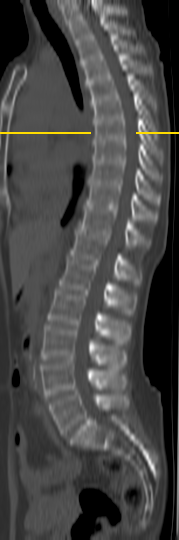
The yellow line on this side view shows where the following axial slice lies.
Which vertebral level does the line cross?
The line crosses the T7 vertebral body.
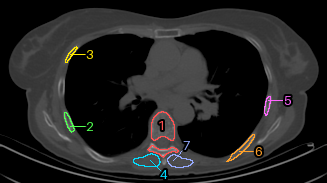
Transverse CT slice, bone window.
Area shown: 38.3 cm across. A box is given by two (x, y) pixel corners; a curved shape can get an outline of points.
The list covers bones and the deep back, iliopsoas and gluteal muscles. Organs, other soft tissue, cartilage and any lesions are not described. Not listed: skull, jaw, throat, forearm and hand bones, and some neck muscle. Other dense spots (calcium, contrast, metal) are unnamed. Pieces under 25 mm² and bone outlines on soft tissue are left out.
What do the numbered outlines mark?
1: T7 vertebra
2: right 6th rib
3: right 4th rib
4: right deep back muscles
5: left 6th rib
6: left 7th rib
7: left deep back muscles
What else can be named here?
Part of T6: (162, 158)-(165, 163)
Left 4th rib: (248, 38)-(261, 51)
Left 5th rib: (265, 66)-(271, 81)
Right 5th rib: (58, 79)-(63, 97)
Right 7th rib: (85, 148)-(114, 162)
Sternum: (154, 29)-(181, 37)
Left scapula: (257, 118)-(280, 143)
Right scapula: (43, 111)-(70, 141)